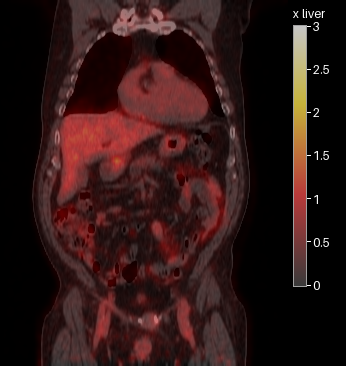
[18F]FDG PET/CT, coronal reformat; fused image.
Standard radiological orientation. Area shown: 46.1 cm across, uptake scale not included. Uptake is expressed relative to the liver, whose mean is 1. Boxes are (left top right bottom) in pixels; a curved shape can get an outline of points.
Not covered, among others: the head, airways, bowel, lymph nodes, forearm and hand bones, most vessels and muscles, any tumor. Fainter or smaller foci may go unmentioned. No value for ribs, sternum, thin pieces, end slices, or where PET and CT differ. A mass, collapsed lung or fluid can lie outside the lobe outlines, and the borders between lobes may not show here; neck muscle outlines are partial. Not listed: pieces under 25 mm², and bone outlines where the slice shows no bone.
The plane lies in the front part of the trunk.
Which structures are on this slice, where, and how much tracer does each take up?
| Structure | Location | Uptake |
|---|---|---|
| urinary bladder | (138 294 143 302) | - |
| gallbladder | (77 166 87 187) | mean uptake 0.5 times the liver's |
| liver | (57 113 163 205) | mean uptake on this slice 0.9 times the whole liver's mean |
| right middle lobe | (65 75 120 115) | mean uptake 0.3 times the liver's |
| left upper lobe | outline 173,31 183,31 202,50 220,108 222,109 222,115 217,115 214,112 203,88 199,87 196,80 192,80 183,71 179,71 171,62 165,62 165,59 158,52 156,46 158,38 164,38 165,34 172,34 | mean uptake 0.2 times the liver's |
| right upper lobe | (78 34 130 80) | mean uptake 0.2 times the liver's |
| pancreas | (129 153 162 180) | mean uptake 0.4 times the liver's |
| stomach | (158 135 185 155) and (108 156 127 177) | mean uptake 0.6 times the liver's |
| myocardium | (164 81 208 121) | mean uptake 0.5 times the liver's |
| right atrium | (116 72 142 118) | mean uptake 0.6 times the liver's |
| left ventricle | (175 91 202 118) | mean uptake 0.6 times the liver's |
| right ventricle | (141 69 179 124) | mean uptake 0.5 times the liver's |
| left femoral artery | (181 300 189 327) | - |
| right femoral artery | (97 303 103 327) | - |
| left femoral vein | (177 307 184 324) | - |
| right femoral vein | (103 313 109 327) | - |
| pulmonary artery | (151 63 167 71) | - |
| left iliopsoas | (197 278 205 309) | - |
| left pubic bone near the pubic tubercle | (154 316 157 321) | - |
| left clavicle | (152 9 161 21) | - |
| right clavicle | (120 9 133 21) | - |
| sternum | (127 16 158 30) | - |
| right ribs | (97 31 104 40) and (86 44 90 52) and (77 59 82 68) and (71 75 77 80) and (67 91 72 96) and (59 106 64 115) and (55 131 58 143) | - |
| left ribs | (168 22 174 30) and (185 28 190 37) and (197 41 203 49) and (206 56 212 65) and (211 72 215 80) and (216 88 221 96) and (222 103 228 115) and (230 128 234 137) and (232 156 234 162) | - |